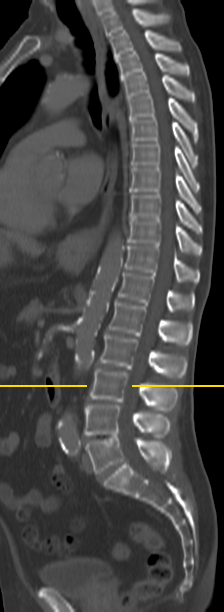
Sagittal CT along the spine; the yellow line, broken over the vertebra, marks the level of the next picture.
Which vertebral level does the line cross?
The line crosses the L3 vertebral body.
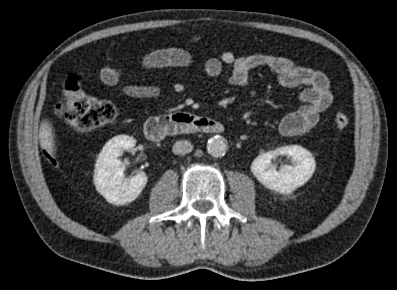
CT, axial slice, soft-tissue window.
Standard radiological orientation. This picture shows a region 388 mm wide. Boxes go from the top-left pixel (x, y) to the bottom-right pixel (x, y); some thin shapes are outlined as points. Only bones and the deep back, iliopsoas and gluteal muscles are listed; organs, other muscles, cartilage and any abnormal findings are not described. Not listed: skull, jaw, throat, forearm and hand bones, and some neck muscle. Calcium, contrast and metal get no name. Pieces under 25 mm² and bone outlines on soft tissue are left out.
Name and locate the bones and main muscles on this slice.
| Structure | Location |
|---|---|
| L3 vertebra | outline (192, 167) (210, 167) (221, 174) (225, 206) (244, 216) (245, 221) (231, 216) (228, 224) (223, 224) (216, 215) (208, 215) (202, 242) (202, 225) (197, 215) (179, 221) (173, 218) (151, 221) (152, 217) (180, 206) (183, 177) |
| left deep back muscles | (209, 223) to (276, 263) |
| right deep back muscles | (128, 223) to (199, 263) |
| left psoas | (228, 171) to (254, 212) |
| right psoas | (149, 171) to (176, 210) |